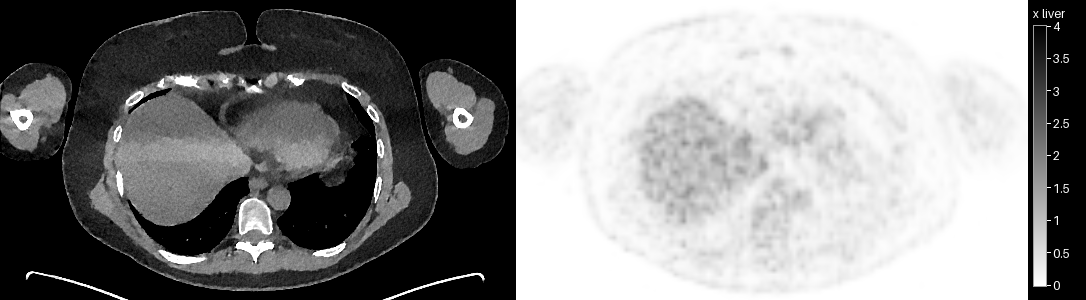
FDG PET/CT, transverse slice; left: CT; right: PET, darker meaning more uptake.
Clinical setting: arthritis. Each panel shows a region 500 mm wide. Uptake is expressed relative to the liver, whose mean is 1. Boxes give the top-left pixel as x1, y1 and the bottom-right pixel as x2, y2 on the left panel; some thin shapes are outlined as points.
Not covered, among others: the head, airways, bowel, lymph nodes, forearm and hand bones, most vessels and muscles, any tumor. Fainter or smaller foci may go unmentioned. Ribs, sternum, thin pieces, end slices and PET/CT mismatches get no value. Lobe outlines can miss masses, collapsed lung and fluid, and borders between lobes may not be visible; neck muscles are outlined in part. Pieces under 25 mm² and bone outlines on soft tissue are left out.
Lower chest and upper abdomen.
[{"structure": "liver", "location": "x1=118 y1=93 x2=243 y2=225", "uptake": "mean uptake on this slice 1.0 times the whole liver's mean"}, {"structure": "left lower lobe", "location": "x1=278 y1=136 x2=377 y2=248", "uptake": "mean uptake 0.3 times the liver's"}, {"structure": "right lower lobe", "location": "outline 241,179 246,180 248,193 235,203 231,227 214,247 201,253 173,253 149,236 133,214 134,211 144,222 156,228 182,228 200,217 230,183", "uptake": "mean uptake 0.3 times the liver's"}, {"structure": "right middle lobe", "location": "x1=147 y1=89 x2=163 y2=96"}, {"structure": "left upper lobe", "location": "outline 350,96 355,97 361,107 369,114 374,125 374,135 371,135 358,112 351,105"}, {"structure": "myocardium", "location": "x1=277 y1=112 x2=339 y2=171", "uptake": "mean uptake 0.6 times the liver's"}, {"structure": "left ventricle", "location": "x1=312 y1=126 x2=325 y2=139"}, {"structure": "right ventricle", "location": "x1=238 y1=100 x2=319 y2=148", "uptake": "mean uptake 0.7 times the liver's"}, {"structure": "aorta", "location": "x1=267 y1=186 x2=289 y2=210", "uptake": "mean uptake 0.9 times the liver's"}, {"structure": "inferior vena cava", "location": "x1=224 y1=152 x2=251 y2=179", "uptake": "mean uptake 1.0 times the liver's"}, {"structure": "left deep back muscles", "location": "x1=260 y1=252 x2=313 y2=271", "uptake": "mean uptake 0.3 times the liver's"}, {"structure": "right deep back muscles", "location": "x1=206 y1=252 x2=251 y2=271", "uptake": "mean uptake 0.4 times the liver's"}, {"structure": "left humerus", "location": "x1=453 y1=106 x2=473 y2=127", "uptake": "mean uptake 0.2 times the liver's"}, {"structure": "right humerus", "location": "x1=9 y1=108 x2=33 y2=130", "uptake": "mean uptake 0.2 times the liver's"}, {"structure": "sternum", "location": "x1=246 y1=86 x2=260 y2=91"}, {"structure": "vertebra", "location": "x1=238 y1=198 x2=271 y2=234 and x1=235 y1=241 x2=273 y2=260", "uptake": "mean uptake 0.7 times the liver's"}, {"structure": "right ribs", "location": "x1=158 y1=79 x2=169 y2=88 and x1=126 y1=92 x2=142 y2=105 and x1=114 y1=126 x2=120 y2=142 and x1=117 y1=172 x2=122 y2=196 and x1=160 y1=250 x2=205 y2=263"}, {"structure": "left ribs", "location": "x1=341 y1=83 x2=360 y2=97 and x1=368 y1=106 x2=377 y2=122 and x1=377 y1=140 x2=384 y2=157 and x1=374 y1=178 x2=380 y2=202 and x1=312 y1=244 x2=344 y2=256"}]